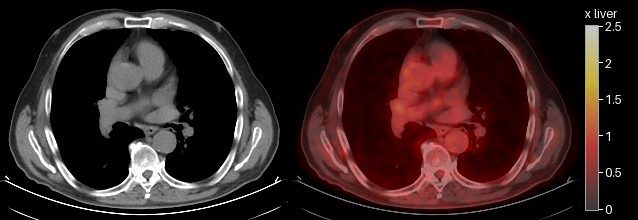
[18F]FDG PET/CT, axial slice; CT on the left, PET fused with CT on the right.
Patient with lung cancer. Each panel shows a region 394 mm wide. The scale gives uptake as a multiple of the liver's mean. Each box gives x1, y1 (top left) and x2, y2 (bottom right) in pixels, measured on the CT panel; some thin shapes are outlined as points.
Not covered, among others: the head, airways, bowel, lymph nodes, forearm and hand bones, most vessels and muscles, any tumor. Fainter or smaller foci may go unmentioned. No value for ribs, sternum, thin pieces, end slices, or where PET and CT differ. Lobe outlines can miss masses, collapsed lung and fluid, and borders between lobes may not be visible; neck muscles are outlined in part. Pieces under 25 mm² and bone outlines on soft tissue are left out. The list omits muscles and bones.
Thoracic level.
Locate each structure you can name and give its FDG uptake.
Outlined structures:
- Left lower lobe: x1=165 y1=128 x2=231 y2=181; mean uptake 0.4 times the liver's
- Right lower lobe: x1=65 y1=128 x2=143 y2=188; mean uptake 0.4 times the liver's
- Right middle lobe: x1=74 y1=78 x2=105 y2=119
- Left upper lobe: x1=148 y1=29 x2=235 y2=138; mean uptake 0.2 times the liver's
- Right upper lobe: x1=51 y1=29 x2=128 y2=161; mean uptake 0.3 times the liver's
- Left atrium: x1=140 y1=101 x2=147 y2=107
- Aorta: x1=110 y1=62 x2=141 y2=89 and x1=153 y1=130 x2=176 y2=153; mean uptake 0.9 times the liver's
- Main pulmonary artery: x1=138 y1=44 x2=162 y2=79; mean uptake 0.9 times the liver's
- Pulmonary artery: x1=102 y1=107 x2=130 y2=124 and x1=185 y1=127 x2=193 y2=135; mean uptake 0.9 times the liver's